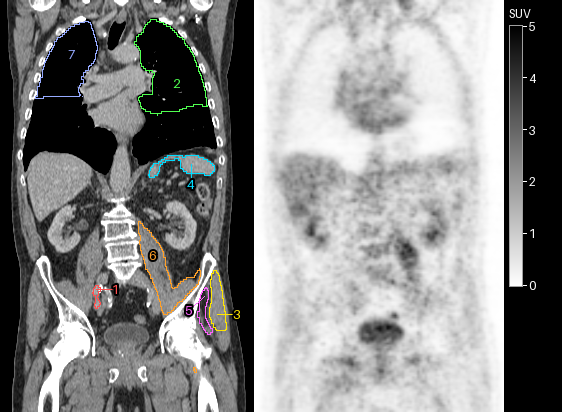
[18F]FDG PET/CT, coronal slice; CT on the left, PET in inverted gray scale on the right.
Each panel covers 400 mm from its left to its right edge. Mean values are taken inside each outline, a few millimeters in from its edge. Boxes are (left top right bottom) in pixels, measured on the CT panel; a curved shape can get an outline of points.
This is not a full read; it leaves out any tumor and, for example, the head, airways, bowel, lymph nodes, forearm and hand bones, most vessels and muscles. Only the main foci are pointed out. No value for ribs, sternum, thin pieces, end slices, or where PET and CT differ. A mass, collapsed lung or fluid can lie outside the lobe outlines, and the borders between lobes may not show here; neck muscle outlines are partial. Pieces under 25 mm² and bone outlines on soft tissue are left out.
The plane lies in the middle of the trunk.
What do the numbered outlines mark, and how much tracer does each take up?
1: right iliac artery
2: left upper lobe, SUVmean 0.4, well below the liver
3: left gluteus medius, SUVmean 1.1
4: spleen, SUVmean 1.7, similar to the liver
5: left gluteus minimus, SUVmean 0.6
6: left iliopsoas, SUVmean 1.9 away from the focus
7: right upper lobe, SUVmean 0.4, well below the liver
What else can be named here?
Left adrenal gland: (141 180 144 188)
Right adrenal gland: (87 180 91 186)
Urinary bladder: (104 322 148 345); peak SUV 4.6 in this picture
Left kidney: (164 200 196 248); SUVmean 2.0, similar to the liver
Right kidney: (47 204 79 252); SUVmean 2.2, similar to the liver
Liver: (28 154 91 220); SUVmean 2.0
Left lower lobe: (133 105 215 164); SUVmean 0.3, well below the liver
Right lower lobe: (23 116 115 173); SUVmean 0.2, well below the liver
Right middle lobe: (31 96 86 117); SUVmean 0.4, well below the liver
Left atrium: (97 96 139 128); SUVmean 2.1, similar to the liver
Aorta: (109 144 130 190) and (114 45 138 63); SUVmean 1.6, below the liver
Left iliac vein: outline 136,270 148,277 155,290 159,302 159,312 157,314 152,310 150,288 136,286 131,282 131,277; SUVmean 1.5, below the liver
Right common iliac vein: (96 272 106 286); SUVmean 0.9, below the liver
Right iliac vein: (97 296 105 314)
Pulmonary artery: (84 67 142 100); SUVmean 1.6, below the liver
Right gluteus medius: (28 270 43 338); SUVmean 1.1
Right gluteus minimus: (40 287 56 338); SUVmean 0.9
Right iliopsoas: (56 230 102 310); SUVmean 0.8
Left ilium and acetabulum: outline 205,253 210,253 210,256 214,258 214,265 199,292 193,316 195,327 191,330 183,329 182,327 172,330 166,338 165,336 163,337 163,351 161,351 159,330 162,322 199,284 202,260; SUVmean 0.8
Left pubic bone: (138 365 146 381)
Right ilium and acetabulum: outline 42,255 48,258 49,274 53,286 86,316 94,337 93,355 90,346 87,345 80,334 77,332 61,332 57,329 60,321 58,307 37,265 37,258; SUVmean 0.7
Right pubic bone: (109 369 118 381)
Left clavicle: (154 0 160 3)
Right clavicle: (82 0 88 3)
Left femur: (166 326 210 368) and (198 375 217 411); SUVmean 0.5
Right femur: (38 330 89 411); SUVmean 0.5
Left humerus: (190 0 211 10); SUVmean 0.5
Right humerus: (29 0 55 10); SUVmean 0.6
Vertebrae (parts of five levels): (114 0 127 5) and (105 199 130 216) and (101 219 135 239) and (105 242 138 261) and (108 262 140 280); SUVmean 1.8
Right ribs: (72 17 85 23) and (56 28 64 35) and (46 43 51 50) and (39 58 44 65) and (34 73 39 81) and (29 90 36 98) and (25 109 30 119) and (21 127 25 138) and (18 150 22 158) and (21 176 23 184)
Left ribs: (159 19 171 23) and (178 30 185 36) and (191 47 196 55) and (199 64 204 72) and (204 82 210 91) and (208 99 212 108) and (213 116 217 128) and (216 137 221 145) and (219 155 223 164) and (216 178 221 186)
On PET there is increased uptake at (122 326 128 330) and (131 326 137 329), in or next to the urinary bladder (brightest of these: peak SUV 4.6 in this picture).
Focal uptake in the left psoas, at (150 245 153 246): peak SUV 4.3 in this picture. A focus of increased uptake lies in the lower neck, left of the midline, at (145 0 150 3); peak SUV 3.0 in this picture.